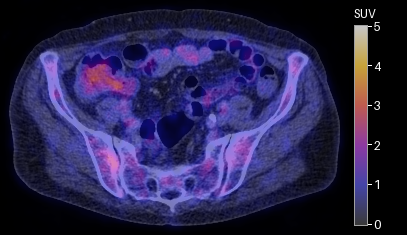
FDG PET/CT, axial view; fused image.
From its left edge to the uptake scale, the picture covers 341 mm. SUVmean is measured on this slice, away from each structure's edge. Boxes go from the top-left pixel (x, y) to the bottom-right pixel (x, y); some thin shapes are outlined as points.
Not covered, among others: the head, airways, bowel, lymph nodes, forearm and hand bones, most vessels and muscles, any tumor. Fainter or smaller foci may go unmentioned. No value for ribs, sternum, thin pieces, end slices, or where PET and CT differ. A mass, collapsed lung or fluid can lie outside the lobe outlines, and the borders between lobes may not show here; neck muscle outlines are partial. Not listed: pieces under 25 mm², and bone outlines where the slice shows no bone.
Pelvic level.
Left iliac artery: (219, 101) to (226, 108). The right iliac artery is at (120, 99) to (127, 106). The left iliac vein is at (216, 112) to (227, 125). The right iliac vein is at (120, 107) to (132, 122). The left deep back muscles are at (185, 203) to (195, 208). Right deep back muscles at (139, 200) to (166, 212). Left gluteus maximus, outline (291, 156) (298, 156) (304, 164) (303, 171) (296, 177) (250, 199) (233, 202) (234, 196) (248, 183), SUVmean about 0.6. Right gluteus maximus, outline (46, 150) (52, 150) (71, 170) (126, 203) (126, 208) (100, 202) (54, 179) (43, 162), SUVmean about 0.5. Left gluteus medius, outline (307, 83) (312, 83) (318, 92) (319, 114) (315, 123) (266, 169) (251, 174) (248, 167) (260, 144) (271, 132) (299, 114) (304, 105), SUVmean about 0.7. The right gluteus medius is at outline (28, 95) (35, 96) (52, 117) (75, 136) (89, 155) (92, 171) (77, 168) (46, 140) (26, 105), SUVmean about 0.7. Right gluteus minimus: outline (40, 72) (44, 73) (47, 94) (64, 122) (51, 112) (43, 100) (39, 83). Left iliopsoas, (225, 89) to (284, 129), SUVmean about 0.8. The right iliopsoas is at (63, 89) to (121, 129), SUVmean about 0.9. Left ilium, outline (294, 52) (302, 52) (308, 61) (297, 77) (293, 105) (260, 137) (240, 185) (221, 196) (226, 180) (229, 140) (238, 132) (259, 128) (274, 116) (289, 84) (289, 57), SUVmean about 1.4. Right ilium, outline (46, 51) (58, 55) (56, 76) (68, 110) (86, 128) (110, 137) (117, 158) (119, 197) (109, 193) (100, 183) (85, 138) (52, 104) (48, 78) (40, 61) (40, 54), SUVmean about 1.5. The sacrum is at (114, 138) to (228, 211), SUVmean about 1.3.